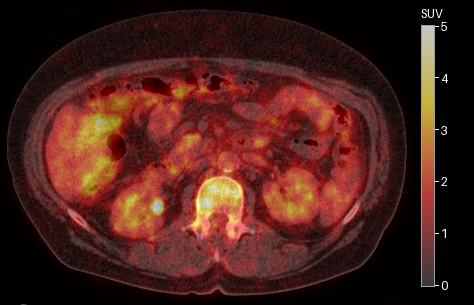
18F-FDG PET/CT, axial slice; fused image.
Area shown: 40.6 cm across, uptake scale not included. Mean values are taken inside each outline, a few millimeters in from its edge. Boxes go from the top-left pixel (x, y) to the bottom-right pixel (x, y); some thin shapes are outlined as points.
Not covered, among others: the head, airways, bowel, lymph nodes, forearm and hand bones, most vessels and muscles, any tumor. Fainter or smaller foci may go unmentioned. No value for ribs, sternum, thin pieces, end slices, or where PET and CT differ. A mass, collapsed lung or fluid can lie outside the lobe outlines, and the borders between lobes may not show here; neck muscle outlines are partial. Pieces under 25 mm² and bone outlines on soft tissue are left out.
Abdominal level.
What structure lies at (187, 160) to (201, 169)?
Inferior vena cava.
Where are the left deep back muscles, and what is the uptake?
At (227, 234) to (301, 275); SUVmean about 0.8.
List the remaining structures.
Spleen: (319, 160) to (360, 226); SUVmean about 1.9, similar to the liver
Right kidney: (111, 180) to (163, 236); SUVmean about 2.5, similar to the liver
Right deep back muscles: (134, 234) to (210, 273); SUVmean about 0.8
Left rib: (344, 200) to (360, 223)
Right psoas: (182, 188) to (190, 216)
Aorta: (218, 151) to (238, 170); SUVmean about 2.0, similar to the liver
Stomach: (171, 110) to (178, 116)
Left psoas: (247, 190) to (254, 216)
Left kidney: (262, 168) to (318, 223); SUVmean about 2.5, similar to the liver
Vertebra: (182, 176) to (254, 238); SUVmean about 3.4
Pancreas: (171, 134) to (207, 161); SUVmean about 2.0, similar to the liver
Liver: (45, 104) to (104, 199); SUVmean about 2.2
Right rib: (67, 208) to (87, 229)
Increased uptake in or close to the right kidney lies at (152, 201) to (162, 212); peak over SUV 5, where the scale ends.